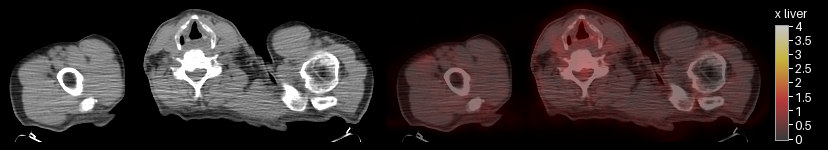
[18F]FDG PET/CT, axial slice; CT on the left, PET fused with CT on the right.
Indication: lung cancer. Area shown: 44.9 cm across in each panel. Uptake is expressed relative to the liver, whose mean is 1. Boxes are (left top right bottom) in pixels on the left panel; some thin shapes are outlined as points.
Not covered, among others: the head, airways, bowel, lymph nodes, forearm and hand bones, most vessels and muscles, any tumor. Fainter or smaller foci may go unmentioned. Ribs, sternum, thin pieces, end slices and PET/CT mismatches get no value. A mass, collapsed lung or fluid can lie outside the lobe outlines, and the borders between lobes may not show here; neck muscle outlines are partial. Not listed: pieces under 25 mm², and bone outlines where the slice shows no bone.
Level of the lower cervical spine.
| Structure | Location | Uptake |
|---|---|---|
| left deep back muscles (part) | (206 84 222 100) | mean uptake 0.4 times the liver's |
| right deep back muscles (part) | (176 90 183 97) | - |
| left clavicle | (284 86 306 109) | - |
| left humerus | (301 53 338 93) | mean uptake 0.2 times the liver's |
| right humerus | (57 67 81 94) | mean uptake 0.3 times the liver's |
| left scapula | (309 93 335 108) | mean uptake 0.3 times the liver's |
| right scapula | (82 98 93 109) | - |
| cervical vertebra | outline 193,53 206,58 217,55 215,60 220,67 218,74 208,77 201,84 198,96 195,96 195,88 187,80 177,78 171,68 180,68 182,64 176,59 185,59 | mean uptake 0.7 times the liver's |